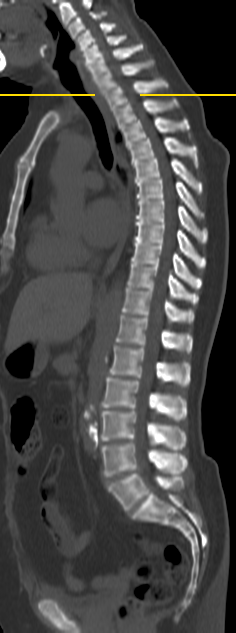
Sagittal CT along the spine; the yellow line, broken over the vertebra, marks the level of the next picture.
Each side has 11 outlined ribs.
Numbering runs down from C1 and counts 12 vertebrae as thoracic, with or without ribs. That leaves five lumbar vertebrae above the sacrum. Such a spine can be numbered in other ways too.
The line runs through the body of T1.
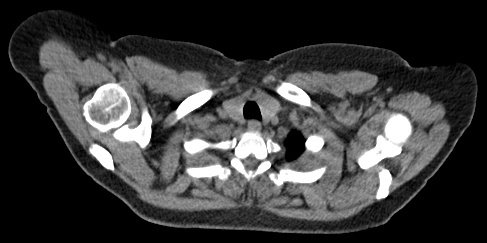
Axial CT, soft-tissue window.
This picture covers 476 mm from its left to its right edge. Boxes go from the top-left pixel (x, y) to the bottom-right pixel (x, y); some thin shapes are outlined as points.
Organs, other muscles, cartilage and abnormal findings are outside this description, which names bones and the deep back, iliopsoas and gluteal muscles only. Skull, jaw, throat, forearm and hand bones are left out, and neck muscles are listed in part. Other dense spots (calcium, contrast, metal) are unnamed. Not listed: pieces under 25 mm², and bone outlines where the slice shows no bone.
Anatomy:
- T1 vertebra: (235, 137) to (267, 157) and (231, 160) to (270, 179)
- Part of T2: (269, 174) to (282, 183) and (220, 168) to (230, 177)
- Left 1st rib: (306, 137) to (322, 150) and (268, 141) to (278, 151)
- Left 2nd rib: (279, 169) to (324, 182)
- Right 1st rib: (185, 140) to (208, 151) and (218, 139) to (236, 147)
- Right 2nd rib: (188, 164) to (222, 176)
- Left clavicle: (276, 82) to (309, 104)
- Right clavicle: (177, 90) to (214, 117)
- Left humerus: (384, 115) to (410, 142)
- Right humerus: (84, 83) to (130, 132)
- Left scapula: (359, 134) to (402, 198)
- Right scapula: (109, 113) to (150, 147) and (92, 145) to (113, 170)
- Left deep back muscles: (252, 177) to (279, 204)
- Right deep back muscles: (215, 172) to (244, 199)